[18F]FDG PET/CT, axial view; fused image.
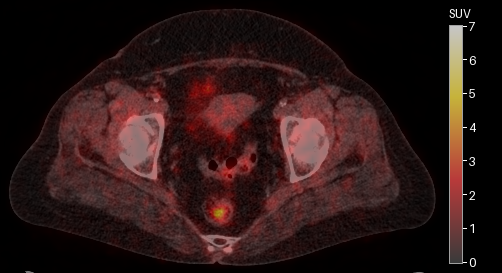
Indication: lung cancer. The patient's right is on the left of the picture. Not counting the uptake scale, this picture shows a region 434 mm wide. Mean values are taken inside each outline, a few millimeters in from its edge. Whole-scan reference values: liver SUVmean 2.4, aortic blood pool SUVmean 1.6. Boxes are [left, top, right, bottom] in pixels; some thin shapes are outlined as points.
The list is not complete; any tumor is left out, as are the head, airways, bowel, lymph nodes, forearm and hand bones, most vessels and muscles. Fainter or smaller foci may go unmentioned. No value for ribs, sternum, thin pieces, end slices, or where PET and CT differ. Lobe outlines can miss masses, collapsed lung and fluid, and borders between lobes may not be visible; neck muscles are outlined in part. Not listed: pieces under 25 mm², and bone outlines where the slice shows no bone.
The slice passes through the pelvis.
Left external iliac or femoral artery at [280, 99, 286, 106]. Right external iliac or femoral artery at [152, 93, 159, 101]. Left external iliac or femoral vein at [273, 105, 282, 116]. Right external iliac or femoral vein at [158, 99, 168, 110]. The left gluteus maximus is at outline 384,170 393,184 393,193 386,200 330,213 272,246 252,243 253,234 261,224 300,197, SUVmean 0.6. Right gluteus maximus outline 64,165 92,171 139,191 185,225 191,233 191,246 178,249 122,216 58,195 53,190 52,179 58,168: SUVmean 0.6. The left gluteus medius is at [337, 111, 383, 176], SUVmean 0.8. Right gluteus medius [60, 105, 88, 164]: SUVmean 0.8. Left gluteus minimus, outline 341,111 348,111 353,139 342,161 320,175 337,144, SUVmean 0.9. Right gluteus minimus outline 96,120 100,120 103,138 122,162 123,169 110,164 90,143 87,131: SUVmean 1.1. Left iliopsoas [286, 90, 329, 116]: SUVmean 1.1. The right iliopsoas is at [116, 87, 154, 112], SUVmean 1.1. Left ilium and acetabulum [281, 116, 329, 181]: SUVmean 1.1. The right hip bone around the acetabulum is at [119, 113, 164, 178], SUVmean 0.9. The sacrum is at [201, 236, 240, 252]. Left femur: [300, 133, 318, 152]. Right femur, [116, 125, 149, 155], SUVmean 0.8.